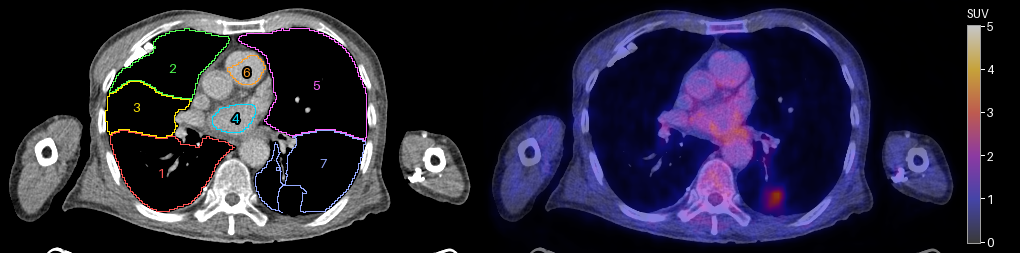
[18F]FDG PET/CT, axial view; left: CT; right: fused PET/CT.
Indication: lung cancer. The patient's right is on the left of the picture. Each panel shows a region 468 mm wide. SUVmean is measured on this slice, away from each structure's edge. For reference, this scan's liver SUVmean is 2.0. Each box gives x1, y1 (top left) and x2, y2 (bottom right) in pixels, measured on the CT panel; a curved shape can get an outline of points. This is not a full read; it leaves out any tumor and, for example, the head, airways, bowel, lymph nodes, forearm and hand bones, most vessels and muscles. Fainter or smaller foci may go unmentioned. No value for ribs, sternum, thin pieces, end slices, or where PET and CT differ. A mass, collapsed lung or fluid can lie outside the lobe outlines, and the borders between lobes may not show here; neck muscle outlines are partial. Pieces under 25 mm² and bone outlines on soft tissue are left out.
Chest.
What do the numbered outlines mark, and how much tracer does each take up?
1: right lower lobe, SUVmean 0.5, well below the liver
2: right upper lobe, SUVmean 0.3, well below the liver
3: right middle lobe, SUVmean 0.4, well below the liver
4: left atrium, SUVmean 1.9, similar to the liver
5: left upper lobe, SUVmean 0.3, well below the liver
6: pulmonary artery, SUVmean 1.6, below the liver
7: left lower lobe, SUVmean 0.4, well below the liver
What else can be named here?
Right ventricular outflow tract at its junction with the pulmonary artery: x1=226 y1=52 x2=249 y2=66
Aorta: x1=239 y1=138 x2=269 y2=166 and x1=201 y1=73 x2=231 y2=98; SUVmean 1.6, below the liver
Left deep back muscles: x1=236 y1=216 x2=274 y2=234; SUVmean 1.1
Right deep back muscles: x1=195 y1=215 x2=226 y2=232; SUVmean 1.3
Left humerus: x1=424 y1=148 x2=445 y2=173; SUVmean 0.7
Right humerus: x1=35 y1=138 x2=57 y2=166; SUVmean 0.7
Sternum: x1=221 y1=20 x2=265 y2=33
Vertebrae (parts of two levels): x1=199 y1=159 x2=266 y2=224 and x1=229 y1=216 x2=234 y2=234; SUVmean 1.9
Right ribs: x1=135 y1=24 x2=169 y2=49 and x1=102 y1=70 x2=114 y2=92 and x1=99 y1=110 x2=104 y2=132 and x1=107 y1=153 x2=118 y2=184 and x1=205 y1=190 x2=213 y2=205 and x1=138 y1=205 x2=184 y2=220 and x1=194 y1=209 x2=201 y2=216
Left ribs: x1=318 y1=24 x2=343 y2=44 and x1=359 y1=67 x2=369 y2=87 and x1=367 y1=105 x2=375 y2=126 and x1=361 y1=144 x2=371 y2=172 and x1=251 y1=194 x2=255 y2=202 and x1=306 y1=201 x2=345 y2=226
Focal uptake in the left lung field, in or next to the left lower lobe, at x1=289 y1=192 x2=297 y2=202: peak SUV 3.3 in this picture.